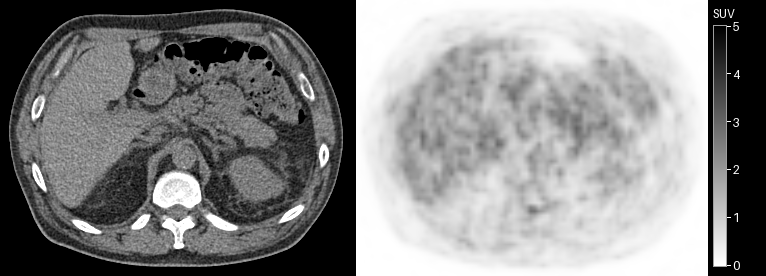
FDG PET/CT, axial view; CT on the left, PET in inverted gray scale on the right.
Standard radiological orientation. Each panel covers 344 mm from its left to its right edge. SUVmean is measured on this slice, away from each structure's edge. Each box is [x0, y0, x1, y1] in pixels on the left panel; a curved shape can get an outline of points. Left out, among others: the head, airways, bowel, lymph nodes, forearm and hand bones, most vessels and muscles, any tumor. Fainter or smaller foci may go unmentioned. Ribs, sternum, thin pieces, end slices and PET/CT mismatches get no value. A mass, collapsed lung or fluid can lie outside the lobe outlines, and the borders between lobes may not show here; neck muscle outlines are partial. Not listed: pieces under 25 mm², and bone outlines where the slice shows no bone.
The slice passes through the abdomen.
The left adrenal is at [203, 138, 233, 159]. The right adrenal is at [124, 141, 150, 154]. Left kidney [229, 155, 285, 200]: mean SUV 1.4. The liver is at [40, 41, 139, 206] and [137, 38, 159, 51], mean SUV 1.8. The pancreas is at [161, 93, 276, 146], mean SUV 2.1. Stomach with its contents [140, 67, 174, 100]: mean SUV 2.1. The aorta is at [172, 144, 196, 168], mean SUV 1.6. IVC at [135, 132, 159, 142]. The portal or splenic vein is at [107, 109, 153, 126] and [209, 129, 231, 142], mean SUV 1.7. The left paraspinal muscles are at [186, 226, 263, 253], mean SUV 0.7. The right paraspinal muscles are at [109, 227, 171, 251], mean SUV 0.9. The vertebra is at [154, 173, 200, 206] and [163, 218, 193, 248]. The right ribs are at [32, 95, 45, 119] and [32, 163, 45, 189] and [132, 214, 149, 228] and [72, 220, 99, 233]. Left ribs at [300, 73, 313, 99] and [320, 143, 328, 165] and [280, 204, 303, 222] and [205, 214, 237, 229].